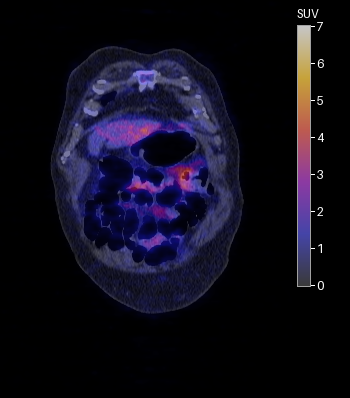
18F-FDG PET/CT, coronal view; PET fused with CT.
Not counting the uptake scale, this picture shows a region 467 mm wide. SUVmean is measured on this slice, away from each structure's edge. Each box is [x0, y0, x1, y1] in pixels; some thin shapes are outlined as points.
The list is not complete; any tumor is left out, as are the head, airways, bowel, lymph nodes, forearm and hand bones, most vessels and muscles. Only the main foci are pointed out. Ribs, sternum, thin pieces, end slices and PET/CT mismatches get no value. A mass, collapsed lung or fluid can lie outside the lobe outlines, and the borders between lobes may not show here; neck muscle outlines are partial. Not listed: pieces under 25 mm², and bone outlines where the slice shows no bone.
The plane lies in the front part of the trunk.
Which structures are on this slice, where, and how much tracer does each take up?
[{"structure": "liver", "location": "[87, 120, 158, 155]", "uptake": "mean SUV 2.3"}, {"structure": "middle lobe of the right lung", "location": "[104, 96, 111, 102]"}, {"structure": "stomach with its contents", "location": "[129, 130, 197, 166]", "uptake": "mean SUV 0.3; in or next to it: SUV up to 4.2 here"}, {"structure": "sternum", "location": "[136, 69, 156, 89]"}]
Further areas of uptake in the abdomen or pelvis: [181, 169, 188, 177]; SUV up to 4.2 here.